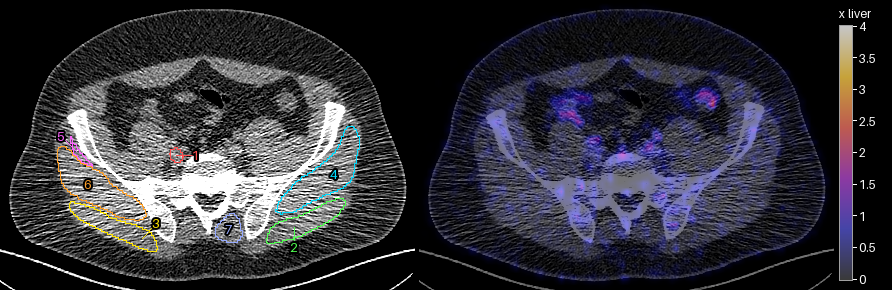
[18F]FDG PET/CT, axial slice; CT on the left, PET fused with CT on the right.
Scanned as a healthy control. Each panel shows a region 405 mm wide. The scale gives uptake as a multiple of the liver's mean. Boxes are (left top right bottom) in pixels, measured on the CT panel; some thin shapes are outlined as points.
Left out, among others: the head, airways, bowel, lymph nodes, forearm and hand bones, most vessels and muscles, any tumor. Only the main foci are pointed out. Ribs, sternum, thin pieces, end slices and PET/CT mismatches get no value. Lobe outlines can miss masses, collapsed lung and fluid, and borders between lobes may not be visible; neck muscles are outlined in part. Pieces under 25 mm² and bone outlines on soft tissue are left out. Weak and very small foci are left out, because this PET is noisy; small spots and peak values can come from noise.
Pelvic level.
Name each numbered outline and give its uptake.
1: right iliac vein
2: left gluteus maximus, mean uptake 0.2 times the liver's
3: right gluteus maximus, mean uptake 0.2 times the liver's
4: left gluteus medius, mean uptake 0.2 times the liver's
5: right gluteus minimus
6: right gluteus medius, mean uptake 0.2 times the liver's
7: left deep back muscles, mean uptake 0.2 times the liver's
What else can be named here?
Left iliac artery: (234 130 242 139)
Right iliac artery: (167 136 177 146)
Left iliac vein: (227 143 242 157)
Right deep back muscles: (178 215 202 242); mean uptake 0.2 times the liver's
Left iliopsoas: (241 107 325 171); mean uptake 0.2 times the liver's
Right iliopsoas: (92 121 166 177); mean uptake 0.2 times the liver's
Left ilium: outline 327,101 340,104 345,110 333,146 280,192 262,231 247,239 244,215 263,195 267,178 291,172 317,149 323,135 324,104; mean uptake 0.6 times the liver's
Right ilium: outline 80,109 85,110 89,132 103,159 130,180 146,178 146,188 154,199 169,209 176,224 171,242 155,231 149,213 135,193 81,151 67,120 70,113; mean uptake 0.5 times the liver's
Sacrum: (147 170 266 232); mean uptake 0.4 times the liver's
Vertebra: (187 153 222 163)